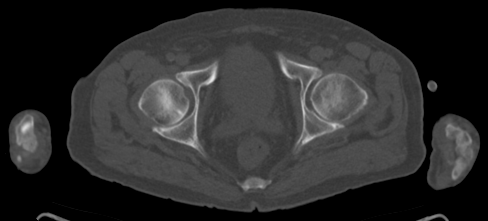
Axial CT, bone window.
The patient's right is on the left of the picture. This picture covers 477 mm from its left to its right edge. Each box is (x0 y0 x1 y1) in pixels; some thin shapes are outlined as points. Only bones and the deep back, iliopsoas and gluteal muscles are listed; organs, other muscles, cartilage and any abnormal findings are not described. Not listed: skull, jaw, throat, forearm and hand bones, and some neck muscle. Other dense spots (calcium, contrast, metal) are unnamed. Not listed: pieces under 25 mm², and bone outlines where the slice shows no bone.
Pelvis.
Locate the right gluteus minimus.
Outline 120,104 132,122 145,130 146,135 135,134 121,125 115,111.
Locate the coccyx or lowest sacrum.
At (241 178 266 189).
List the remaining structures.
Left gluteus maximus: (273 132 403 192)
Right gluteus maximus: outline 103,141 202,167 225,181 231,195 221,199 177,183 116,168 101,159 100,144
Left hip bone around the acetabulum: outline 277,52 322,72 306,89 306,100 318,112 342,124 334,131 312,138 299,151 293,147 303,129 300,86 281,71 275,55
Right gluteus medius: (90 89 125 142)
Left gluteus medius: (378 107 396 134)
Left iliopsoas: (337 56 357 71)
Left gluteus minimus: (367 98 382 122)
Right femur: (137 78 189 126)
Right hip bone around the acetabulum: outline 217,59 219,71 216,78 204,86 199,95 196,131 202,151 158,134 153,129 179,118 186,106 186,96 190,97 189,90 175,82 175,75 186,70 203,69
Left femur: (310 72 369 122)
Right iliopsoas: (133 56 166 72)